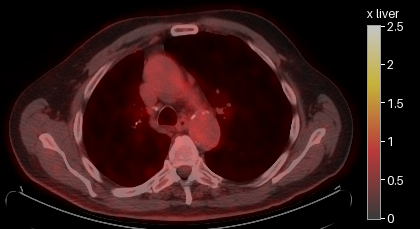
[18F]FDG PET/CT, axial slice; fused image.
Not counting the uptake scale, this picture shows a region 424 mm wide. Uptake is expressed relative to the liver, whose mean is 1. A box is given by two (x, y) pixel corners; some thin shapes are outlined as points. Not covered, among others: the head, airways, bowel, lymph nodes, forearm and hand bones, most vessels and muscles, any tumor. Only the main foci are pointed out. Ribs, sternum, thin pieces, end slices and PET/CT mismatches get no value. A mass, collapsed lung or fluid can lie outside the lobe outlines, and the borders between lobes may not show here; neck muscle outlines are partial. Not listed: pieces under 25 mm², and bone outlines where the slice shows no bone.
Chest.
| Structure | Location | Uptake |
|---|---|---|
| left lower lobe | (205, 133)-(287, 180) | mean uptake 0.2 times the liver's |
| left upper lobe | (165, 32)-(291, 136) | mean uptake 0.2 times the liver's |
| right upper lobe | (83, 51)-(169, 185) | mean uptake 0.3 times the liver's |
| aorta | (145, 55)-(182, 93) and (190, 113)-(219, 148) | mean uptake 0.7 times the liver's |
| left deep back muscles | (192, 185)-(218, 200) | mean uptake 0.3 times the liver's |
| right deep back muscles | (154, 186)-(183, 201) | mean uptake 0.3 times the liver's |
| left scapula | outline (317, 129) (324, 130) (319, 141) (311, 145) (288, 172) (273, 182) (273, 178) (286, 170) (303, 152) (311, 135) | - |
| right scapula | outline (45, 133) (52, 137) (69, 166) (89, 182) (94, 195) (90, 193) (86, 184) (68, 168) (59, 152) (43, 145) (40, 136) | - |
| sternum | (171, 24)-(197, 35) | - |
| vertebrae (parts of two levels) | (169, 137)-(198, 165) and outline (192, 165) (198, 172) (215, 182) (216, 186) (211, 187) (195, 178) (189, 179) (193, 169) and outline (174, 166) (176, 166) (174, 167) (174, 171) (179, 178) (158, 191) (154, 191) (153, 187) (169, 174) and (184, 187)-(190, 203) | - |
| right ribs | outline (105, 66) (107, 66) (105, 71) (90, 94) (85, 97) (86, 87) (99, 70) and (74, 114)-(81, 142) and (83, 158)-(100, 181) and outline (168, 161) (168, 171) (145, 191) (127, 196) (115, 194) (116, 189) (134, 188) (143, 184) (156, 175) | - |
| left ribs | (250, 44)-(274, 69) and (282, 82)-(295, 104) and (290, 118)-(298, 140) and outline (284, 154) (286, 157) (279, 168) (266, 181) (260, 185) (254, 185) and (198, 160)-(221, 182) | - |